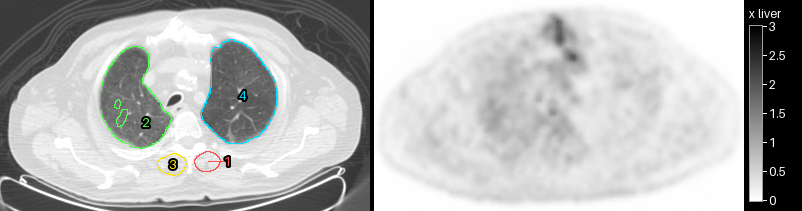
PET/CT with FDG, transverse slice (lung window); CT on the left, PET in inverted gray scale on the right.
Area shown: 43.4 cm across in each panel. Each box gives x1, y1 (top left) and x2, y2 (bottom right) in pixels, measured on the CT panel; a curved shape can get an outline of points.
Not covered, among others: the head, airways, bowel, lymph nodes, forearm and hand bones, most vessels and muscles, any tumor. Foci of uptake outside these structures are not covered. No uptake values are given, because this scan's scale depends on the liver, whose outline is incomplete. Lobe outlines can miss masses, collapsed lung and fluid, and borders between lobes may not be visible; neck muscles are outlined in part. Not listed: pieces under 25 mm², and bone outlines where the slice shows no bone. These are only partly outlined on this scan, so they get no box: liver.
Chest.
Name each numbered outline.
1: left deep back muscles
2: right upper lobe
3: right deep back muscles
4: left upper lobe
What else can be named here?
Left scapula: outline 306,127 315,127 318,130 316,133 307,134 297,151 282,157 272,165 271,168 275,175 268,175 255,167 243,169 248,163 260,166 269,164 296,149 302,142
Right scapula: outline 57,138 68,138 75,154 82,161 113,171 110,184 107,187 100,187 105,180 104,175 97,169 79,162 68,147 58,147 55,143 and x1=120 y1=165 x2=138 y2=176
Sternum: x1=155 y1=21 x2=205 y2=43
Vertebra: x1=174 y1=113 x2=201 y2=140 and outline 201,143 204,147 192,156 189,172 188,159 180,152 169,149 161,153 165,147 172,144 190,150
Right ribs: x1=97 y1=49 x2=119 y2=84 and x1=115 y1=144 x2=157 y2=159
Left ribs: x1=226 y1=31 x2=253 y2=47 and x1=271 y1=66 x2=285 y2=98